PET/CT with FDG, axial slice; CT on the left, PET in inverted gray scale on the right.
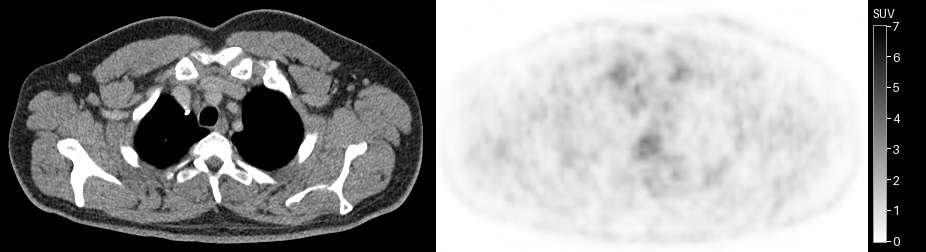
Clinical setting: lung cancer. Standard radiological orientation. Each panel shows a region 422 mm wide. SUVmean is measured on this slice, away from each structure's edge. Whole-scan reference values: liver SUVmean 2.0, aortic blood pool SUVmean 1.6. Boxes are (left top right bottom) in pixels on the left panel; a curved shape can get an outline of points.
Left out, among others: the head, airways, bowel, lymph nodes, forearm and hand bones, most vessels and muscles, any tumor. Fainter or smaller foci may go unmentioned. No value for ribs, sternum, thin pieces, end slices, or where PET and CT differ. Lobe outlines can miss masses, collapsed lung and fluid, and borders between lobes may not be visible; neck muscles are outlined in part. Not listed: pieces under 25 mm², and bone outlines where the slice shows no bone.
The slice passes through the thoracic inlet.
| Structure | Location | Uptake |
|---|---|---|
| upper lobe of the left lung | (233 88 301 168) | mean SUV 0.7, well below the liver |
| upper lobe of the right lung | (136 96 206 167) | mean SUV 0.9, below the liver |
| left paraspinal muscles | (221 179 255 205) | mean SUV 1.1 |
| right paraspinal muscles | (173 176 209 205) | mean SUV 0.8 |
| left clavicle | (231 58 252 79) | mean SUV 2.3 |
| right clavicle | (174 58 197 79) | mean SUV 2.5 |
| left scapula | outline 363,142 366,149 351,160 342,185 342,196 351,207 348,211 342,213 338,196 322,187 286,204 289,198 313,186 330,186 342,170 347,148 | mean SUV 0.9 |
| right scapula | outline 69,138 75,139 89,157 117,182 88,177 82,187 81,206 75,201 71,184 74,164 58,149 58,143 | mean SUV 1.0 |
| sternum | (194 47 241 63) | - |
| vertebrae (parts of two levels) | (196 132 230 156) and (221 157 250 184) and (194 159 206 170) and (178 169 195 181) and (210 177 220 201) | mean SUV 2.7 |
| right ribs | (133 92 158 119) and (122 148 136 165) | - |
| left ribs | (264 62 289 96) and (299 136 315 161) and (234 158 273 182) | - |